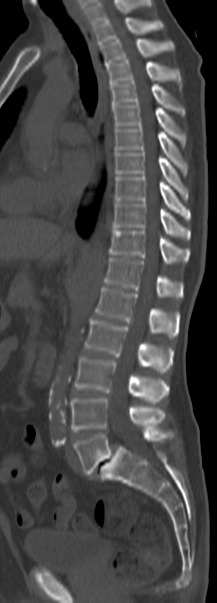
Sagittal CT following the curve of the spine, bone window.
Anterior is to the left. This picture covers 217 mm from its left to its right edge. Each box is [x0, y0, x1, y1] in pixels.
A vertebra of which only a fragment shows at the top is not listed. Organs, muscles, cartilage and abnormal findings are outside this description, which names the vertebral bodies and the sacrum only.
Vertebral levels from the top down:
T1: [87, 6, 105, 21]
T2: [95, 24, 113, 41]
T3: [103, 42, 124, 61]
T4: [108, 63, 131, 82]
T5: [111, 84, 136, 103]
T6: [112, 105, 141, 125]
T7: [115, 129, 142, 149]
T8: [115, 153, 144, 173]
T9: [115, 177, 145, 200]
T10: [114, 204, 145, 227]
T11: [110, 231, 145, 254]
T12: [107, 258, 142, 287]
L1: [98, 288, 134, 320]
L2: [86, 321, 125, 353]
L3: [75, 358, 114, 389]
L4: [70, 399, 107, 429]
L5: [75, 435, 109, 472]
Sacrum and coccyx: [101, 444, 190, 590]